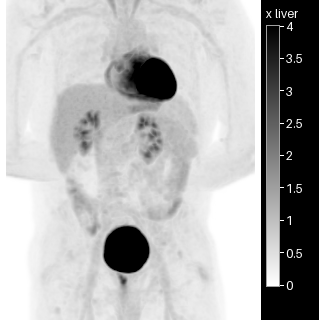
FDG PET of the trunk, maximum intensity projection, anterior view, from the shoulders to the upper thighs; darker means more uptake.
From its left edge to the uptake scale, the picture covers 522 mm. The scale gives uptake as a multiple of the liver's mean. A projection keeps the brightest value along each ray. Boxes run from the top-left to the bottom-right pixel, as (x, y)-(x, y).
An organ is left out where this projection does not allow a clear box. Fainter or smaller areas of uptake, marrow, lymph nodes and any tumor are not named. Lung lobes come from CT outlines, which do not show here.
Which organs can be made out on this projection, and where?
Heart (103, 48)-(176, 103): peak above 4 times the liver's mean, the top of the scale. Liver (49, 83)-(147, 178): projected value about 1.1 x the liver's mean. Right kidney, (69, 106)-(102, 158), peak uptake 2.9 times the liver's mean. The left kidney is at (132, 109)-(166, 168), peak uptake 3.0 times the liver's mean. Urinary bladder, (102, 235)-(149, 274), peak above 4 times the liver's mean, the top of the scale.
Further areas of uptake project over the abdomen or pelvis at (104, 224)-(147, 242) and (118, 274)-(126, 286); highest among them: peak above 4 times the liver's mean, the top of the scale.